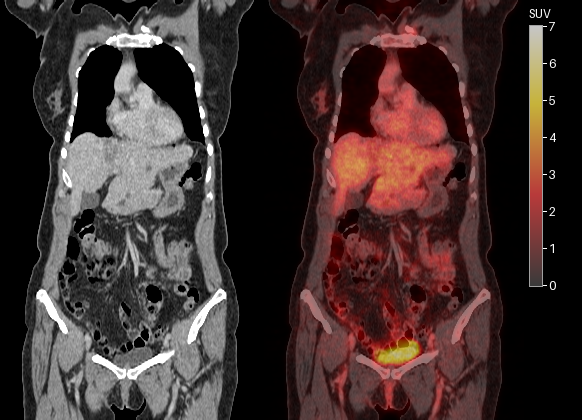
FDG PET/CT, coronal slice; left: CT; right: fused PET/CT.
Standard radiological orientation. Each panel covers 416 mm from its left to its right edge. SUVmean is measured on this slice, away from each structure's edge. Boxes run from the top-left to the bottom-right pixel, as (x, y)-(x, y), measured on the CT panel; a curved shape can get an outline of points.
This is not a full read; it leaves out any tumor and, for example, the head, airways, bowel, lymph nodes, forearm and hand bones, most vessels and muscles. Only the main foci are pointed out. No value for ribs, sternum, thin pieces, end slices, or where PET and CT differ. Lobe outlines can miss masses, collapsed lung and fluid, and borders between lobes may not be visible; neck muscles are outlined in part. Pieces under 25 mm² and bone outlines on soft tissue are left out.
The plane lies in the front part of the trunk.
Outlined structures:
- Urinary bladder: (114, 349)-(152, 366); peak SUV 6.2 in this picture
- Gallbladder: (80, 191)-(99, 207); SUVmean 1.0, well below the liver
- Liver: (66, 133)-(192, 215); SUVmean 3.0
- Right middle lobe: (71, 97)-(111, 138); SUVmean 0.5, well below the liver
- Left upper lobe: (135, 43)-(203, 140); SUVmean 0.5, well below the liver
- Right upper lobe: (78, 45)-(120, 96); SUVmean 0.4, well below the liver
- Pancreas: (118, 189)-(162, 213); SUVmean 2.0, below the liver
- Stomach: (153, 159)-(187, 216) and (113, 206)-(117, 211); SUVmean 1.2, well below the liver
- Myocardium: outline (153, 103) (167, 105) (177, 112) (183, 126) (183, 134) (179, 140) (163, 141) (151, 132) (146, 123) (145, 111); SUVmean 1.8, below the liver
- Right atrium: (106, 97)-(124, 125); SUVmean 1.6, below the liver
- Left ventricle: (155, 111)-(179, 138); SUVmean 2.3, below the liver
- Right ventricle: (117, 94)-(163, 145); SUVmean 2.4, below the liver
- Aorta: (114, 62)-(136, 93); SUVmean 1.9, below the liver
- Left external iliac or femoral artery: (165, 332)-(169, 338)
- Right external iliac or femoral artery: (85, 332)-(89, 338)
- Left external iliac or femoral vein: (163, 337)-(167, 346)
- Right external iliac or femoral vein: (85, 337)-(91, 350)
- Portal and splenic vein: (112, 169)-(117, 171)
- Pulmonary artery: (135, 82)-(150, 95); SUVmean 1.9, below the liver
- Left gluteus medius: (210, 306)-(224, 346); SUVmean 0.5
- Left gluteus minimus: (200, 309)-(213, 350); SUVmean 0.7
- Right gluteus minimus: (42, 307)-(51, 331)
- Left iliopsoas: outline (206, 300) (208, 300) (206, 305) (195, 317) (186, 332) (183, 357) (187, 362) (192, 362) (196, 358) (199, 360) (199, 365) (193, 378) (186, 380) (176, 365) (177, 349) (170, 340) (170, 330) (173, 322) (180, 321) (184, 317) (191, 315); SUVmean 0.7
- Right iliopsoas: (59, 311)-(83, 370); SUVmean 0.8
- Left ilium: outline (218, 289) (222, 289) (225, 292) (225, 297) (209, 307) (197, 328) (195, 338) (187, 342) (193, 322); SUVmean 1.2
- Left pubic bone: outline (172, 349) (174, 351) (172, 355) (164, 361) (157, 361) (147, 366) (136, 375) (134, 380) (128, 378) (127, 371) (131, 367) (150, 360) (160, 352) (167, 352); SUVmean 1.2
- Right ilium: outline (39, 289) (44, 289) (59, 320) (65, 326) (65, 333) (60, 329) (57, 321) (51, 318) (45, 304) (37, 297) (36, 294); SUVmean 1.0
- Right pubic bone: outline (93, 354) (98, 354) (114, 366) (124, 369) (124, 378) (118, 378) (112, 370) (97, 361) (93, 361); SUVmean 1.3
- Left clavicle: (142, 26)-(147, 33)
- Sternum: (116, 34)-(148, 46)
- Right ribs: (106, 39)-(108, 44) and (87, 49)-(93, 55) and (76, 67)-(79, 76) and (74, 94)-(77, 104) and (69, 116)-(72, 125) and (65, 131)-(69, 141) and (62, 148)-(65, 156) and (62, 169)-(70, 185)
- Left ribs: (154, 36)-(161, 44) and (175, 47)-(181, 53) and (188, 64)-(194, 70) and (195, 82)-(199, 95) and (200, 107)-(203, 117) and (203, 126)-(207, 136) and (208, 144)-(211, 153) and (206, 167)-(210, 179) and (207, 191)-(211, 198)
On PET there is increased uptake at (115, 341)-(153, 361), in or next to the urinary bladder (peak SUV 6.2 in this picture).